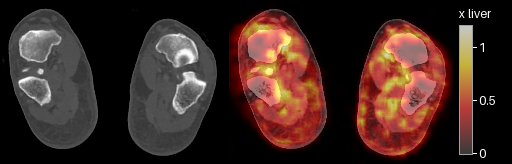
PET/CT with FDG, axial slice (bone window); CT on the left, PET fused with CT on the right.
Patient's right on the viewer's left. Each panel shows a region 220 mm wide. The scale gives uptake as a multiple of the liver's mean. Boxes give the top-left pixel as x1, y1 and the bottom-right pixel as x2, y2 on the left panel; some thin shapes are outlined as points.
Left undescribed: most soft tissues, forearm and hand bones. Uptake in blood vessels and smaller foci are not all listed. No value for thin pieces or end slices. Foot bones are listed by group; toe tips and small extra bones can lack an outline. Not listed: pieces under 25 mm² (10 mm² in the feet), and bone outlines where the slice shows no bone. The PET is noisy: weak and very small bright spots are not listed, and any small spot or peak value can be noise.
Ankle or foot level.
The left tarsal bones are at x1=156 y1=32 x2=205 y2=114, mean uptake 0.3 times the liver's. Right tarsal bones x1=18 y1=24 x2=61 y2=105: mean uptake 0.3 times the liver's.